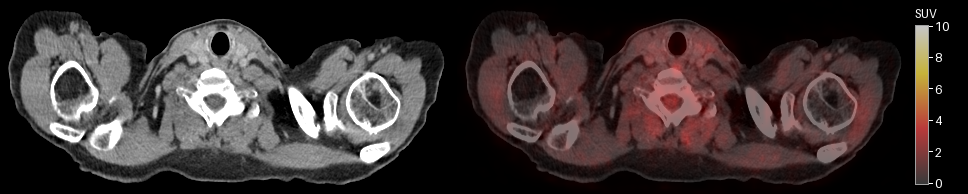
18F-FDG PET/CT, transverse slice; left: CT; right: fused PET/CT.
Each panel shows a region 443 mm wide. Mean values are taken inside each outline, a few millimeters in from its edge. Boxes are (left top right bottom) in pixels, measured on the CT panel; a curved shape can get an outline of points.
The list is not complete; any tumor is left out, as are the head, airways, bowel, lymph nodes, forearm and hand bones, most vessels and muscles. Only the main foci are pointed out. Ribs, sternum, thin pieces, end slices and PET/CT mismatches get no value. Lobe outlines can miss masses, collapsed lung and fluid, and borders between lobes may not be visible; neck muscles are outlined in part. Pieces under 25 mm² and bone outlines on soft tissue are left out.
Lower neck.
| Structure | Location | Uptake |
|---|---|---|
| left thyroid lobe | (233 43 247 63) | - |
| right thyroid lobe | (192 40 208 64) | - |
| left deep back muscles (part) | (222 117 252 149) | SUVmean 1.8 |
| right deep back muscles (part) | (176 110 204 143) | SUVmean 1.7 |
| left clavicle | (289 87 319 137) | SUVmean 0.6 |
| right clavicle | (90 119 122 148) | SUVmean 0.7 |
| left humerus | (346 73 399 133) | SUVmean 0.5 |
| right humerus | (50 61 97 123) | SUVmean 0.4 |
| left scapula | (318 94 358 133) and (360 142 389 162) | SUVmean 0.7 |
| right scapula | (51 122 82 142) | SUVmean 0.4 |
| vertebrae (parts of three levels) | (201 68 224 78) and outline 199,81 205,87 229,81 235,93 254,90 257,95 242,96 238,101 243,104 240,112 230,113 218,126 215,123 208,126 204,116 176,90 181,87 197,93 and (248 105 258 116) | SUVmean 1.6 |